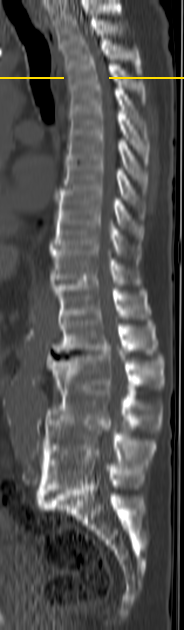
Sagittal CT along the spine; the yellow line, broken over the vertebra, marks the level of the next picture.
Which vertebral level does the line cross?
The slice is at T4.
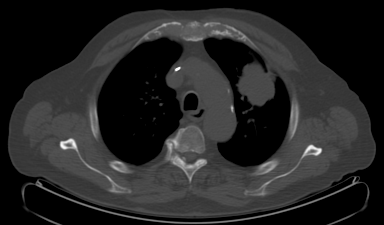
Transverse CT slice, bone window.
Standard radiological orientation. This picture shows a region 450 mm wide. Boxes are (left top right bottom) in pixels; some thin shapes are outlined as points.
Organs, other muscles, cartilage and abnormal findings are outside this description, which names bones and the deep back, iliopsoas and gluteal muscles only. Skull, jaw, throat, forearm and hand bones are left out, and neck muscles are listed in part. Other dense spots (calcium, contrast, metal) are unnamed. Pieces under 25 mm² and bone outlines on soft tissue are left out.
| Structure | Location |
|---|---|
| T4 | (174 126 204 153) and (172 160 206 180) |
| part of T5 | (174 156 182 161) |
| left rib 2 | (230 29 255 47) |
| left rib 3 | (289 102 298 139) |
| left rib 4 | (252 160 277 175) |
| right rib 2 | (134 34 148 47) |
| right rib 3 | (90 106 98 138) |
| right rib 4 | (109 161 130 172) |
| right rib 5 | (162 146 171 162) |
| sternum | (181 22 210 41) |
| left scapula | outline 310,144 320,148 321,152 318,155 303,157 293,170 274,179 268,185 266,193 245,193 246,190 257,189 267,181 291,170 |
| right scapula | outline 69,138 75,140 80,156 86,163 117,184 128,188 129,191 110,190 107,178 88,167 75,150 62,149 60,142 |
| left paraspinal muscles | (194 168 221 188) |
| right paraspinal muscles | (157 168 185 189) |